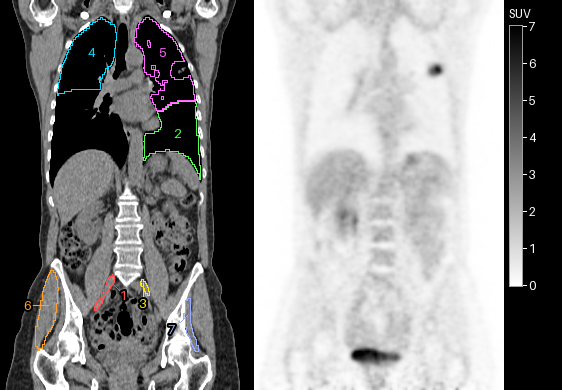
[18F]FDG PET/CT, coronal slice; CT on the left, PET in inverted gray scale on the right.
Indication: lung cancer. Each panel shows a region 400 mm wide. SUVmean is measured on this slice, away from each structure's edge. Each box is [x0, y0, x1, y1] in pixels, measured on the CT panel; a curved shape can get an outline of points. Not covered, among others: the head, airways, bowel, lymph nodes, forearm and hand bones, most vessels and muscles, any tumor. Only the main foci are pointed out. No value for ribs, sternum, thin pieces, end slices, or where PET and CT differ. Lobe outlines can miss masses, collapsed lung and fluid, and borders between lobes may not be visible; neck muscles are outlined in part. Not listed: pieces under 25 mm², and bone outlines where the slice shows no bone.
The plane lies in the middle of the trunk.
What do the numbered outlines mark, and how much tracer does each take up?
1: right iliac vein
2: left lower lobe, SUVmean 0.5
3: left iliac artery
4: right upper lobe, SUVmean 0.4
5: left upper lobe, SUVmean 0.4
6: right gluteus medius, SUVmean 0.7
7: left gluteus minimus, SUVmean 0.8
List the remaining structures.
Left adrenal gland: [144, 174, 151, 192]
Right adrenal gland: [105, 176, 113, 192]
Urinary bladder: [134, 352, 145, 361] and [106, 349, 116, 357]; peak above SUV 7, the top of the scale
Left kidney: [166, 201, 171, 207]
Right kidney: [75, 201, 102, 243]; SUVmean 2.1
Liver: [53, 150, 113, 224]; SUVmean 2.0
Right lower lobe: [49, 94, 127, 183]; SUVmean 0.4
Right middle lobe: [65, 90, 98, 96]
Pancreas: [154, 187, 157, 194]
Spleen: [166, 152, 198, 188] and [162, 180, 185, 194]; SUVmean 1.6
Stomach: [149, 156, 165, 171]; SUVmean 2.5
Myocardium: [145, 118, 159, 130]
Left atrium: [114, 92, 149, 119]; SUVmean 1.5
Aorta: [128, 129, 142, 183] and [126, 51, 142, 65]; SUVmean 1.5
Left iliac vein: [130, 279, 141, 291] and [154, 309, 160, 321]
Pulmonary artery: [103, 69, 144, 93]; SUVmean 1.5
Left gluteus medius: [191, 276, 212, 351]; SUVmean 0.7
Right gluteus minimus: outline 60,291 63,292 65,300 64,320 53,344 48,348 43,348 43,345 53,335 56,327 60,306; SUVmean 0.8
Left iliopsoas: outline 144,206 149,223 149,231 151,232 151,241 165,270 165,297 170,296 178,288 178,285 186,279 184,290 167,316 164,316 156,305 146,278 142,237 142,227 145,219 141,215; SUVmean 0.7
Right iliopsoas: outline 107,216 110,216 112,225 111,258 107,275 102,285 102,290 95,301 85,312 82,312 70,293 65,276 82,291 85,290 87,264 100,243 103,223; SUVmean 0.7
Left ilium and acetabulum: outline 196,262 199,262 202,271 189,287 184,300 184,312 182,313 184,331 189,342 188,344 174,344 171,346 167,353 172,363 167,361 162,366 166,321 185,290; SUVmean 0.9
Left inferior pubic (ischiopubic) ramus: [148, 381, 154, 389]
Right ilium and acetabulum: outline 54,259 60,261 67,288 81,315 80,333 83,341 84,363 73,359 77,353 75,343 69,338 59,338 59,332 64,325 66,316 66,298 60,277 51,265; SUVmean 1.0
Right inferior pubic (ischiopubic) ramus: [91, 379, 97, 389]
Left clavicle: [163, 11, 169, 18]
Right clavicle: [81, 11, 87, 18]
Left femur: [167, 341, 211, 389]; SUVmean 0.6
Right femur: [34, 337, 78, 389]; SUVmean 0.5
Left humerus: [196, 0, 217, 18]; SUVmean 0.4
Right humerus: [29, 0, 56, 23]; SUVmean 0.5
Right scapula: [43, 22, 50, 25] and [39, 22, 41, 25]
Vertebrae (parts of 7 levels): [113, 0, 132, 8] and [119, 11, 125, 12] and [119, 186, 133, 198] and [116, 202, 139, 220] and [115, 225, 142, 243] and [114, 247, 141, 267] and [115, 272, 138, 284]; SUVmean 1.8
Right ribs: [79, 22, 88, 31] and [65, 41, 71, 48] and [57, 66, 60, 72] and [54, 84, 56, 91] and [51, 101, 55, 108] and [50, 116, 53, 125] and [48, 131, 52, 140] and [47, 150, 50, 160] and [46, 172, 48, 179] and [49, 197, 53, 205]
Left ribs: [160, 24, 170, 33] and [178, 43, 184, 51] and [188, 64, 192, 70] and [193, 81, 196, 87] and [196, 96, 199, 102] and [196, 111, 199, 119] and [197, 127, 201, 138] and [199, 146, 203, 156] and [202, 169, 205, 177] and [199, 191, 202, 203]
On PET there is increased uptake at [97, 349, 143, 363], in or next to the urinary bladder (peak above SUV 7, the top of the scale).
There is a focus of increased uptake in the left lung field, in or next to the left upper lobe (peak SUV 6.2 in this picture), at [175, 64, 188, 74].